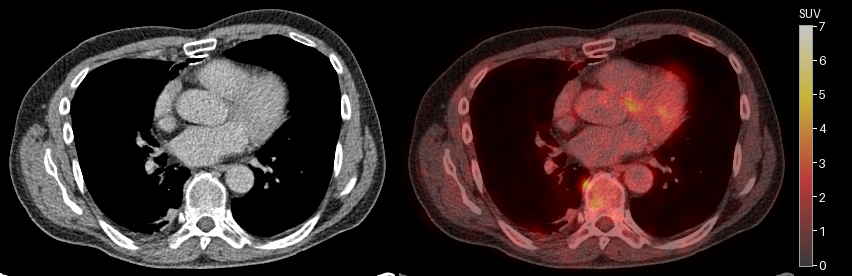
FDG PET/CT, axial view; CT on the left, PET fused with CT on the right.
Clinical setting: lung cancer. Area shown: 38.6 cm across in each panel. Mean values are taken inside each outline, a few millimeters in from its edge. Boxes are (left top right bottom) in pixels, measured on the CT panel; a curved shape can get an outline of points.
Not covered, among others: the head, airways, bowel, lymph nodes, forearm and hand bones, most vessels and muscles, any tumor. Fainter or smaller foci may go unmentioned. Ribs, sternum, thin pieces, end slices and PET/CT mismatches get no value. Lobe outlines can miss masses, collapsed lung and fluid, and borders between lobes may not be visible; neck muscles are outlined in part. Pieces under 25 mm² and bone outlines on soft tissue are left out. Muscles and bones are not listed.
Thoracic level.
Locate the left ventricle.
At (258 93 268 109).
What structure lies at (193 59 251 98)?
Right ventricle, SUVmean 1.4.
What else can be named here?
Aorta: (175 88 218 123) and (226 164 254 192); SUVmean 1.7
Myocardium: (227 68 289 141); SUVmean 2.2
Left atrium: (176 121 246 164); SUVmean 1.5
Right upper lobe: outline 132,59 171,62 172,67 179,64 181,67 165,84 151,78 121,75 112,78 104,87 98,99 101,127 123,163 134,174 120,200 102,211 82,174 73,134 72,102 81,82 96,68; SUVmean 0.4
Left lower lobe: (232 145 334 237); SUVmean 0.5
Right lower lobe: (104 167 189 235); SUVmean 0.9
Right atrium: (152 81 177 127); SUVmean 1.6
Right middle lobe: (99 76 163 172); SUVmean 0.6
Left upper lobe: (224 36 340 149); SUVmean 0.4